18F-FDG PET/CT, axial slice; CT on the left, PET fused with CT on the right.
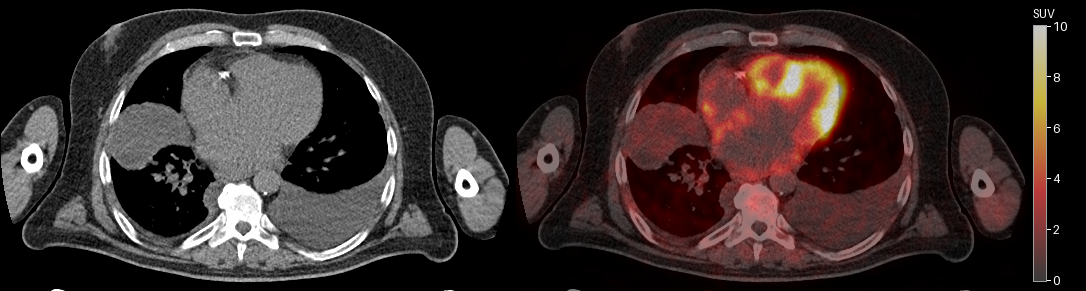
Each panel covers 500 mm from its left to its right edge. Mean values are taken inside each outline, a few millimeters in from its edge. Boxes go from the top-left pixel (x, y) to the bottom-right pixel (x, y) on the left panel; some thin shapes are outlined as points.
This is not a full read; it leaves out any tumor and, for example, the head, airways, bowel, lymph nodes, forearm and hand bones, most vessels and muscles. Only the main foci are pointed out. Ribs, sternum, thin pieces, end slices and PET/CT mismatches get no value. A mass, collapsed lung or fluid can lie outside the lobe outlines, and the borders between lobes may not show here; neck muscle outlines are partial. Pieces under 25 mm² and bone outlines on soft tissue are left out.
Thoracic level.
Left lower lobe, (281, 105) to (387, 193), SUVmean 0.8. Right lower lobe (112, 144) to (213, 236): SUVmean 1.1. Right middle lobe (121, 47) to (210, 113): SUVmean 0.7. The left upper lobe is at outline (286, 47) (311, 48) (337, 57) (362, 79) (377, 107) (352, 104) (325, 123) (318, 124) (324, 107) (321, 71) (302, 53) (278, 50), SUVmean 1.5. Myocardium, outline (292, 67) (313, 68) (319, 74) (323, 84) (323, 107) (319, 121) (308, 135) (297, 143) (284, 144) (281, 139) (297, 130) (311, 113) (314, 97) (311, 84) (305, 78) (295, 77) (268, 98) (254, 97) (251, 91), SUVmean 8.5. The left atrium is at (200, 119) to (279, 170), SUVmean 1.2. The right atrium is at (181, 70) to (228, 129), SUVmean 2.2. The left ventricle is at (244, 78) to (313, 140), SUVmean 3.0. The right ventricle is at (228, 53) to (293, 92), SUVmean 5.1. Aorta, (254, 168) to (279, 193) and (229, 98) to (239, 109), SUVmean 1.5. The left deep back muscles are at (246, 242) to (290, 266), SUVmean 1.2. Right deep back muscles, (192, 242) to (236, 264), SUVmean 1.1. Left humerus, (455, 169) to (477, 197), SUVmean 0.6. Right humerus, (21, 143) to (42, 172), SUVmean 0.5. Sternum at (232, 31) to (261, 45). The vertebrae (parts of two levels) are at (209, 184) to (277, 247) and (238, 242) to (245, 257), SUVmean 1.7. The right ribs are at (109, 91) to (123, 123) and (100, 153) to (110, 183) and (115, 211) to (142, 244) and outline (222, 213) (225, 221) (211, 236) (190, 246) (184, 246) (184, 242) (214, 222). The left ribs are at (365, 78) to (380, 101) and (388, 128) to (396, 155) and (381, 178) to (393, 207) and (261, 214) to (274, 230) and outline (361, 233) (365, 233) (364, 238) (351, 249) (323, 260) (308, 257) (297, 250) (322, 253) (339, 247).